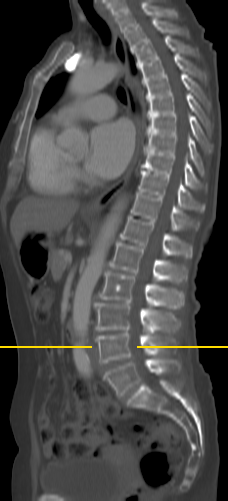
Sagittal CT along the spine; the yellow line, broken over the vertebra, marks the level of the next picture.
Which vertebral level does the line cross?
The slice is at L4.
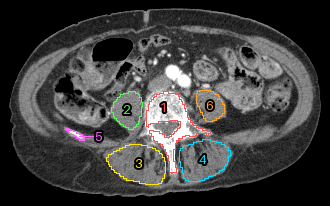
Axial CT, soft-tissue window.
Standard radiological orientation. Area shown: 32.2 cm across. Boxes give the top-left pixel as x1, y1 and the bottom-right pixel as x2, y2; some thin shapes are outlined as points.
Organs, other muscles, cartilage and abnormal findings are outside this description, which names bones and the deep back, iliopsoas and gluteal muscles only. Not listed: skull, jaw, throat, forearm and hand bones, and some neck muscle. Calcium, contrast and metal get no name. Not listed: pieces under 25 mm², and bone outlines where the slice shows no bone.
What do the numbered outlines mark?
1: L4 vertebra
2: right psoas
3: right deep back muscles
4: left deep back muscles
5: right ilium
6: left psoas